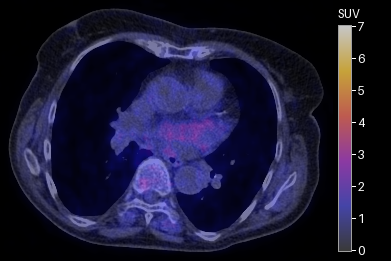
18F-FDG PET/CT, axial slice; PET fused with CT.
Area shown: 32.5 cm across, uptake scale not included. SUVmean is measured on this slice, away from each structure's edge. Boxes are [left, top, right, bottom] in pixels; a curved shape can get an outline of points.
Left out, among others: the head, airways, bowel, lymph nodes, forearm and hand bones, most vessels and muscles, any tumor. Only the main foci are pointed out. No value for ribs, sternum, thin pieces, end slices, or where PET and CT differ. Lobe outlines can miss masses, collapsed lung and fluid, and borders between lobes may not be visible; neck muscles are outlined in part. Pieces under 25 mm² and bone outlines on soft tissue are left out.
Thoracic level.
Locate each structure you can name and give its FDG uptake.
Lower lobe of the left lung, [177, 174, 256, 230], mean SUV 0.5. The lower lobe of the right lung is at [51, 134, 150, 215], mean SUV 0.4. Middle lobe of the right lung: [65, 93, 135, 141]. The upper lobe of the left lung is at [206, 59, 276, 190], mean SUV 0.5. Upper lobe of the right lung, [53, 42, 167, 137], mean SUV 0.3. The left atrium is at [160, 127, 205, 152], mean SUV 1.7. Aorta [153, 76, 189, 112] and [174, 165, 204, 194]: mean SUV 1.0. Pulmonary trunk [194, 74, 221, 109]: mean SUV 0.9. Pulmonary artery: [122, 130, 132, 141]. Left paraspinal muscles, [153, 215, 181, 234], mean SUV 1.4. Right paraspinal muscles [116, 210, 142, 226]: mean SUV 1.2. Left scapula: [266, 173, 295, 208]. Right scapula at [25, 150, 39, 173]. The sternum is at [162, 43, 197, 58]. Vertebrae (parts of two levels), [134, 159, 170, 195] and outline 133,199 150,205 164,202 175,211 178,218 173,223 162,210 145,210 136,206 128,207 120,215 119,205 and [145, 213, 152, 221], mean SUV 1.6. The right ribs are at [71, 41, 107, 70] and [48, 102, 55, 123] and [45, 139, 50, 161] and [46, 173, 56, 200] and [69, 216, 95, 226]. Left ribs: [270, 84, 281, 121] and [276, 142, 281, 160] and [262, 171, 272, 190] and [240, 201, 255, 221] and [194, 230, 219, 240].